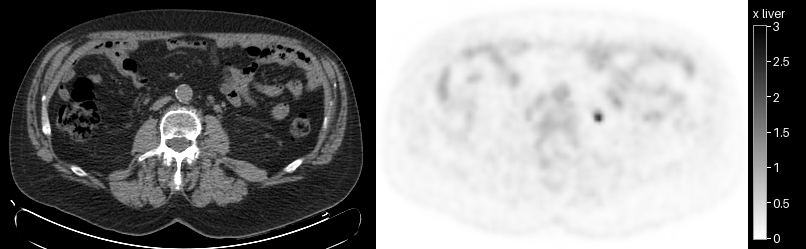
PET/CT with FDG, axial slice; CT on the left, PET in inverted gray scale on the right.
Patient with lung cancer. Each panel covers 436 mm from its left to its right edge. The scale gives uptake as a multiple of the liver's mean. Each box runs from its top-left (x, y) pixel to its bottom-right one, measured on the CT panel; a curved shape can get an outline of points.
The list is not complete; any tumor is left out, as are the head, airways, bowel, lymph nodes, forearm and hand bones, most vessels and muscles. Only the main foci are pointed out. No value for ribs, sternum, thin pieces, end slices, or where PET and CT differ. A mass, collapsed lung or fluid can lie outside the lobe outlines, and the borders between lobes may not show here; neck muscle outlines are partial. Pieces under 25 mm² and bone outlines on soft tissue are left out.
Abdominal level.
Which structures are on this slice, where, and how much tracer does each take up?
Anatomy and uptake:
Aorta: (176, 84) to (193, 102); mean uptake 0.8 times the liver's
Inferior vena cava: (153, 98) to (167, 108)
Left deep back muscles: (184, 160) to (243, 205); mean uptake 0.2 times the liver's
Right deep back muscles: (114, 162) to (172, 205); mean uptake 0.2 times the liver's
Left psoas: (205, 117) to (227, 152); mean uptake 0.2 times the liver's
Right psoas: (134, 120) to (155, 151); mean uptake 0.2 times the liver's
Vertebra: outline (182, 109) (196, 115) (200, 129) (193, 140) (174, 136) (163, 142) (177, 153) (192, 146) (196, 148) (193, 157) (186, 155) (182, 158) (176, 178) (175, 157) (165, 157) (161, 152) (141, 160) (139, 158) (160, 146) (160, 125) (163, 117) (169, 112); mean uptake 0.7 times the liver's
Right ribs: (43, 124) to (49, 134) and (72, 167) to (85, 175)
Left rib: (286, 161) to (300, 171)